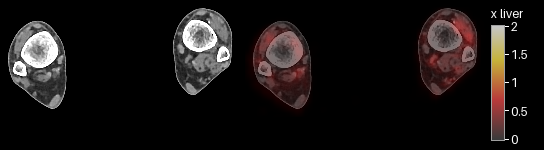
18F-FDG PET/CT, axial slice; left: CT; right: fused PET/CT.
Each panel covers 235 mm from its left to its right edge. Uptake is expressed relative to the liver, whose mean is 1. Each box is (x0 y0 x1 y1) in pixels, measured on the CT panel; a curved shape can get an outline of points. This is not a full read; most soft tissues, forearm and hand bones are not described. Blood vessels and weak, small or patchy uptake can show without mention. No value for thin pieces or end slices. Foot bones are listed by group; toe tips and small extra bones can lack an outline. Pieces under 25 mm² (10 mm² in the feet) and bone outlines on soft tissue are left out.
The slice passes through the lower legs.
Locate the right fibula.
At (12 61 25 75).
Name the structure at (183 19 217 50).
Left tibia, mean uptake 0.1 times the liver's.
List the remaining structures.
Right tibia: (20 30 58 67); mean uptake 0.1 times the liver's
Left fibula: (217 45 230 61)